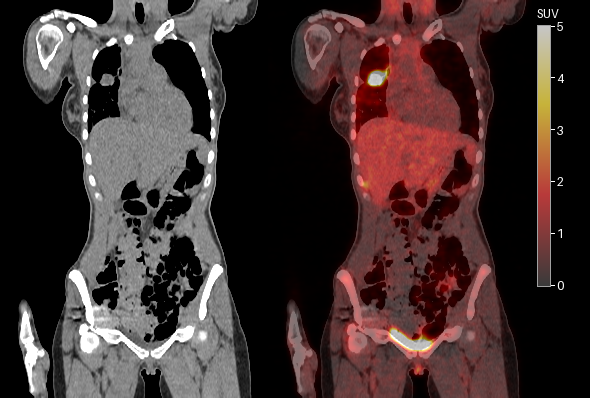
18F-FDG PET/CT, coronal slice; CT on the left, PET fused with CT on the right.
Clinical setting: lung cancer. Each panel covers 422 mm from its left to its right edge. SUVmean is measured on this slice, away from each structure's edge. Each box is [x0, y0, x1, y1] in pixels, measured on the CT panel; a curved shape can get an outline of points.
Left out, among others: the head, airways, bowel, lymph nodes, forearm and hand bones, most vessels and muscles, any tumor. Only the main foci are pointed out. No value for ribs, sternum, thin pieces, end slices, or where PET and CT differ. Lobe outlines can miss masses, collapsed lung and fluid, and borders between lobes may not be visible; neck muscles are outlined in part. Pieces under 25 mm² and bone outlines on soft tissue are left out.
The plane lies in the front part of the trunk.
Bladder, outline 129,334 136,334 137,337 145,344 153,344 154,342 159,344 158,346 151,346 150,348 147,346 139,346 133,339 130,339, peak above the display maximum of SUV 5. The gallbladder is at [113, 199, 119, 207]. Liver, [89, 118, 198, 204], mean SUV 1.7. Lower lobe of the left lung at [199, 128, 209, 140]. Middle lobe of the right lung, [88, 84, 118, 127], mean SUV 1.2. Upper lobe of the left lung [152, 39, 209, 132]: mean SUV 0.4. Upper lobe of the right lung, [90, 45, 120, 93], mean SUV 0.9 away from the focus. Stomach with its contents, outline 183,152 186,152 184,168 172,184 172,187 165,193 161,206 158,209 148,207 144,200 145,191 159,181 159,178 169,165 172,165, mean SUV 1.3. Left lobe of the thyroid: [143, 2, 148, 14]. Right lobe of the thyroid at [129, 0, 134, 12]. The heart muscle is at outline 163,84 179,88 186,96 192,111 192,125 189,129 182,130 171,127 162,121 155,112 152,94, mean SUV 1.0. Right atrium, [120, 81, 142, 115], mean SUV 1.0. Left ventricle [162, 92, 188, 127]: mean SUV 0.9. Right ventricle, [135, 92, 170, 129], mean SUV 0.9. The aorta is at [131, 45, 150, 87], mean SUV 1.0. Left external iliac or femoral vein: [179, 314, 183, 324]. Right external iliac or femoral vein at [113, 317, 118, 326]. Pulmonary trunk, [151, 62, 165, 85], mean SUV 0.9. Left gluteus medius, [215, 280, 229, 320], mean SUV 0.5. Right gluteus medius at [66, 295, 72, 309] and [62, 325, 68, 339]. Left gluteus minimus [208, 283, 220, 322]: mean SUV 0.5. Right gluteus minimus: [73, 283, 81, 309] and [70, 321, 75, 331] and [72, 312, 78, 318]. The left iliopsoas muscle is at outline 205,278 207,278 207,281 198,302 196,316 191,322 184,322 182,310 187,305 187,302 198,292 and [196, 340, 215, 359], mean SUV 0.6. Right iliopsoas muscle, [91, 298, 111, 326] and [85, 351, 100, 367], mean SUV 0.7. The left pelvic bone is at outline 186,325 192,325 193,327 192,335 189,339 186,341 175,339 165,349 160,358 152,356 151,351 167,342 179,327 185,327, mean SUV 1.3. Left iliac bone outline 216,263 222,267 222,271 211,283 209,296 204,304 206,313 204,318 200,320 198,314 205,285 209,281 210,272: mean SUV 1.1. Right pelvic bone outline 73,268 78,270 85,285 89,305 92,308 94,326 119,330 127,340 144,349 147,353 146,356 139,358 123,341 107,343 99,333 92,329 87,328 81,333 79,329 81,325 87,325 88,321 79,287 68,277 70,270: mean SUV 1.3. The left clavicle is at [155, 19, 173, 40], mean SUV 0.8. The right clavicle is at [74, 15, 95, 27] and [54, 11, 67, 18] and [124, 34, 132, 44], mean SUV 0.8. Left femur: [198, 330, 206, 339]. The right femur is at [80, 330, 98, 352], mean SUV 0.9. Right humerus, [36, 23, 62, 68], mean SUV 0.5. The right scapula is at [40, 13, 53, 23] and [66, 23, 73, 31], mean SUV 0.5. Right ribs: [107, 39, 115, 46] and [93, 51, 97, 59] and [87, 77, 89, 85] and [83, 96, 86, 102] and [83, 113, 86, 121] and [82, 130, 86, 138] and [86, 152, 90, 162] and [89, 175, 94, 185] and [95, 193, 98, 196]. Left ribs at [188, 43, 194, 52] and [201, 68, 204, 76] and [208, 90, 210, 98] and [210, 109, 212, 119] and [211, 128, 214, 138] and [208, 150, 212, 160] and [204, 175, 209, 185].
Focal uptake at the edge of the upper lobe of the right lung, at [99, 69, 120, 85]: peak above the display maximum of SUV 5.